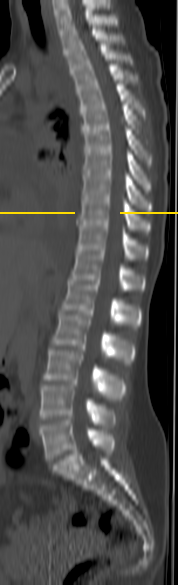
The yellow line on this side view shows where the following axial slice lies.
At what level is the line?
The line crosses the T10 vertebral body.
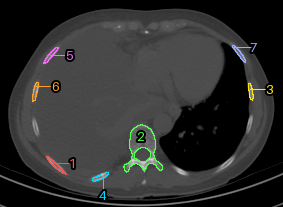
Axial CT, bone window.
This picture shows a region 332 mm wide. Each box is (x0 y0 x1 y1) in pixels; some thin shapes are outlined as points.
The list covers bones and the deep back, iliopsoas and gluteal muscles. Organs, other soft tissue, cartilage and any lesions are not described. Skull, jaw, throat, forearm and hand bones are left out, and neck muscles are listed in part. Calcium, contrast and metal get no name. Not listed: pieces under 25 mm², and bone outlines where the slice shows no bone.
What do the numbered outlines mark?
1: right 9th rib
2: T10 vertebra
3: left 7th rib
4: right 10th rib
5: right 6th rib
6: right 7th rib
7: left 6th rib
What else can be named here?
Left 8th rib: (246 115 252 133)
Left 9th rib: (215 156 234 172)
Left 10th rib: (169 164 188 175)
Right 8th rib: (32 118 38 136)
Left deep back muscles: (148 169 185 186)
Right deep back muscles: (107 168 140 187)